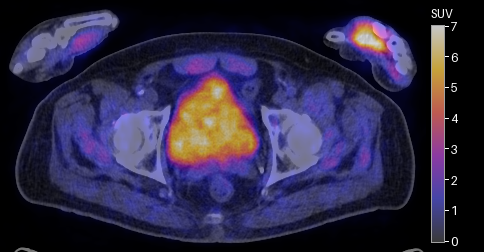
18F-FDG PET/CT, axial slice; fused image.
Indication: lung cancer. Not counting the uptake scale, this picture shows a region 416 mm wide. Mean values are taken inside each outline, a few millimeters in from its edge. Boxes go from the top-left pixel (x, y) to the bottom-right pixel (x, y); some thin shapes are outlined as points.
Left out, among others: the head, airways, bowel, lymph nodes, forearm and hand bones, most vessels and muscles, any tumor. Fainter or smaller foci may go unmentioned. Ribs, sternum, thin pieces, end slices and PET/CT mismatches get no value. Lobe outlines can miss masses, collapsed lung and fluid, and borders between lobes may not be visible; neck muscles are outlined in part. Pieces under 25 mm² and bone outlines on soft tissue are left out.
The slice passes through the pelvis.
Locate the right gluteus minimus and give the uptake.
Outline (86, 119) (89, 120) (92, 138) (116, 168) (97, 164) (81, 150) (78, 134); SUVmean 1.9.
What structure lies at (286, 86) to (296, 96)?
Left external iliac or femoral artery.
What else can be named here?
Right gluteus medius: (53, 109) to (86, 173); SUVmean 0.9
Left iliopsoas: (286, 85) to (337, 111); SUVmean 1.2
Right external iliac or femoral artery: (135, 85) to (143, 94)
Left femur: (287, 123) to (324, 155); SUVmean 0.7
Left gluteus maximus: outline (374, 169) (379, 171) (379, 184) (359, 198) (327, 205) (277, 224) (249, 227) (243, 222) (247, 212) (292, 192) (359, 179); SUVmean 0.9
Left gluteus medius: (337, 120) to (373, 178); SUVmean 1.4
Left ilium and acetabulum: (261, 106) to (320, 187); SUVmean 0.8
Coccyx or lowest sacrum: (207, 214) to (222, 222)
Right external iliac or femoral vein: (144, 88) to (157, 102)
Right gluteus maximus: outline (58, 172) (122, 186) (159, 200) (180, 209) (188, 217) (188, 224) (185, 227) (158, 224) (73, 195) (55, 181); SUVmean 0.9
Urinary bladder: (167, 73) to (258, 163); peak above SUV 7, the top of the scale
Left external iliac or femoral vein: (272, 91) to (286, 104)
Right femur: (111, 127) to (140, 152)
Left gluteus minimus: (323, 111) to (357, 170); SUVmean 1.3
Right ilium and acetabulum: (112, 106) to (169, 182); SUVmean 0.7
Right iliopsoas: (100, 85) to (145, 111); SUVmean 0.8
There is a focus of increased uptake in or next to an elbow, forearm or hand (peak above SUV 7, the top of the scale), at (352, 25) to (386, 51).